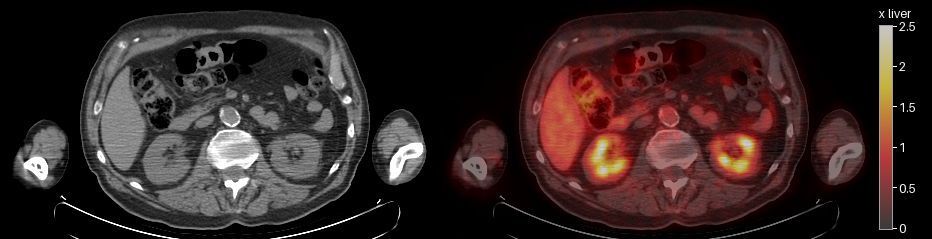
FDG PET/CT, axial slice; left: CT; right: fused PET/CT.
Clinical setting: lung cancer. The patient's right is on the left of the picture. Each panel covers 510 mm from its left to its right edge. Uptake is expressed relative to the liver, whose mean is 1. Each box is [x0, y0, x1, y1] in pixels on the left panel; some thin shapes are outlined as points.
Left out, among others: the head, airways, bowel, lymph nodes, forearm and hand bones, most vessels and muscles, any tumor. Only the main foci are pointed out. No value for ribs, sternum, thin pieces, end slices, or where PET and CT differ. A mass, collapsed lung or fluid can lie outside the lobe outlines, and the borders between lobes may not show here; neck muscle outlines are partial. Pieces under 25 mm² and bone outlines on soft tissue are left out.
Abdominal level.
| Structure | Location | Uptake |
|---|---|---|
| left kidney | [271, 133, 321, 177] | about 1.5 x liver |
| right kidney | [143, 133, 189, 183] | about 1.6 x liver |
| liver | [101, 69, 144, 169] | mean uptake on this slice 1.0 times the whole liver's mean |
| pancreas | [189, 100, 215, 118] | - |
| aorta | [220, 105, 239, 124] | about 0.7 x liver |
| IVC | [195, 115, 212, 127] | - |
| left paraspinal muscles | [240, 184, 301, 214] | about 0.3 x liver |
| right paraspinal muscles | [162, 187, 230, 214] | about 0.3 x liver |
| left psoas muscle | [256, 156, 270, 175] | - |
| right psoas muscle | [195, 149, 209, 177] | about 0.2 x liver |
| left humerus | [390, 142, 422, 177] | about 0.1 x liver |
| right humerus | [24, 156, 47, 178] | about 0.1 x liver |
| vertebrae (parts of two levels) | [208, 130, 249, 153] and [216, 155, 254, 168] and [225, 179, 247, 197] | about 0.6 x liver |
| right ribs | [94, 102, 101, 113] and [98, 152, 104, 162] and [131, 182, 141, 189] | - |
| left ribs | [349, 132, 353, 136] and [330, 164, 338, 173] | - |
On PET there is increased uptake at [281, 157, 290, 164], [298, 163, 305, 168] and [302, 139, 312, 149], in or next to the left kidney (highest among them: peak above the display maximum of 2.5 x liver). Increased uptake in or close to the right kidney lies at [155, 141, 166, 161], [159, 165, 168, 174] and [174, 162, 181, 169]; highest among them: peak above the display maximum of 2.5 x liver.